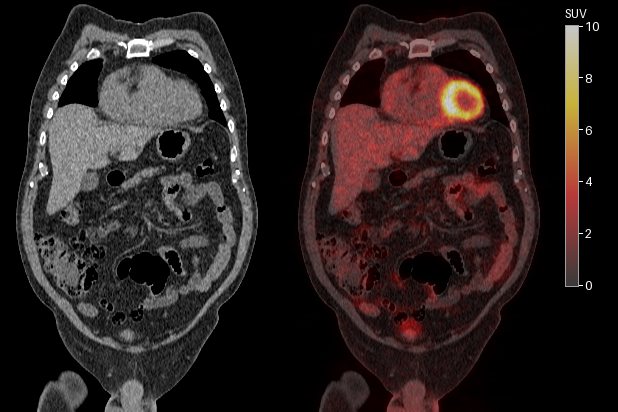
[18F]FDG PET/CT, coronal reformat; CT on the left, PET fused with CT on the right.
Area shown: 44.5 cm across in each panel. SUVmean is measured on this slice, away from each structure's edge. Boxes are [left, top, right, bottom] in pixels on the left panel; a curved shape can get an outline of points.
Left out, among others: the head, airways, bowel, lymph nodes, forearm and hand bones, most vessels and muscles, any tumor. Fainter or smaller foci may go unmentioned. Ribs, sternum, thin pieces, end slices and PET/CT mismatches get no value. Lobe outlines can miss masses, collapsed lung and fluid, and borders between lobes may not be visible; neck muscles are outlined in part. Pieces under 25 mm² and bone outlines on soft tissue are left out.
The plane lies in the front part of the trunk.
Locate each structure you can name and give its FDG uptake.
| Structure | Location | Uptake |
|---|---|---|
| urinary bladder | [123, 330, 131, 340] | - |
| gallbladder | [81, 172, 98, 190] | SUVmean 1.4 |
| liver | [46, 105, 161, 214] | SUVmean 2.0 |
| right middle lobe | [59, 71, 99, 106] | SUVmean 0.5 |
| left upper lobe | outline 171,52 185,52 194,60 197,60 211,82 225,124 219,123 208,115 210,111 208,103 197,81 184,72 158,65 153,61 154,58 | SUVmean 0.4 |
| right upper lobe | [74, 60, 101, 74] | - |
| pancreas | outline 149,167 158,167 158,169 150,177 146,175 138,183 134,183 128,188 123,188 122,184 124,182 139,170 148,169 | SUVmean 1.0 |
| stomach | [156, 127, 190, 160] | SUVmean 0.2 |
| myocardium | [157, 81, 202, 123] | SUVmean 7.9 |
| right atrium | [100, 79, 126, 119] | SUVmean 2.1 |
| left ventricle | [169, 88, 197, 117] | SUVmean 4.4 |
| right ventricle | [122, 67, 171, 124] | SUVmean 2.1 |
| portal and splenic vein | [111, 148, 117, 153] | - |
| sternum | [127, 39, 150, 57] | - |
| right ribs | [87, 51, 98, 57] and [71, 64, 76, 70] and [62, 77, 66, 83] and [53, 92, 58, 98] and [48, 109, 51, 117] and [41, 131, 44, 143] | - |
| left ribs | [188, 51, 197, 57] and [204, 64, 209, 72] and [215, 84, 219, 93] and [220, 101, 225, 109] and [228, 122, 232, 132] and [231, 146, 236, 160] | - |